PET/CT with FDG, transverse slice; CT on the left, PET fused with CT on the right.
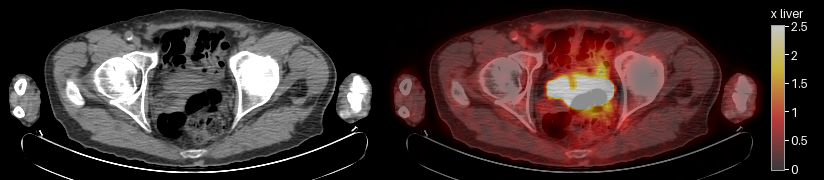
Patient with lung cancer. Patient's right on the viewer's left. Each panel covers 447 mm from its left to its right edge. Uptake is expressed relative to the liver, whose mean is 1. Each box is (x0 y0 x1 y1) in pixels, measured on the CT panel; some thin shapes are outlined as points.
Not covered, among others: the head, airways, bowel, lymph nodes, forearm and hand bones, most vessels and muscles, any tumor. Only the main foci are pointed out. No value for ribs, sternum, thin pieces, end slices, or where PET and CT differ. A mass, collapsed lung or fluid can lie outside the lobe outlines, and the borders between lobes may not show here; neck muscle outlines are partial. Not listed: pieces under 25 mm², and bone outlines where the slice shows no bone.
Pelvic level.
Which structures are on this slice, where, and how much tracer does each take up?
On this slice:
- Urinary bladder: (166 74 194 92); peak above 2.5 times the liver's mean, the top of the scale
- Left external iliac or femoral artery: (247 36 256 44)
- Right femoral artery: (124 32 132 40)
- Left external iliac or femoral vein: (238 41 248 50)
- Right external iliac or femoral vein: (132 37 140 47)
- Left gluteus maximus: (214 106 307 156); mean uptake 0.3 times the liver's
- Right gluteus maximus: outline 70,107 101,111 170,146 176,151 176,156 164,157 99,140 71,115; mean uptake 0.4 times the liver's
- Left gluteus medius: (289 56 323 105); mean uptake 0.3 times the liver's
- Right gluteus medius: (54 60 68 90); mean uptake 0.3 times the liver's
- Left gluteus minimus: (275 53 302 97); mean uptake 0.3 times the liver's
- Right gluteus minimus: (78 63 82 70)
- Left iliopsoas: (249 33 291 54); mean uptake 0.3 times the liver's
- Right iliopsoas: (97 34 126 51); mean uptake 0.4 times the liver's
- Left ilium and acetabulum: (230 51 278 124); mean uptake 0.4 times the liver's
- Right hip bone around the acetabulum: (110 52 156 129); mean uptake 0.6 times the liver's
- Coccyx or lowest sacrum: (182 150 204 157)
- Left femur: (243 62 270 89); mean uptake 0.1 times the liver's
- Right femur: (93 57 136 98) and (66 81 82 104); mean uptake 0.2 times the liver's
Increased uptake in or close to the urinary bladder lies at (162 76 228 109); peak above 2.5 times the liver's mean, the top of the scale.